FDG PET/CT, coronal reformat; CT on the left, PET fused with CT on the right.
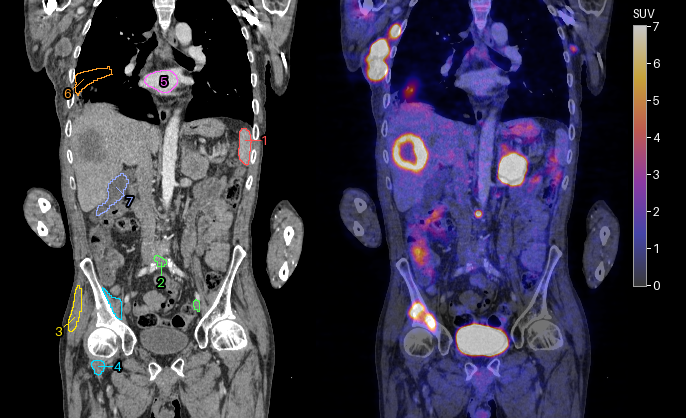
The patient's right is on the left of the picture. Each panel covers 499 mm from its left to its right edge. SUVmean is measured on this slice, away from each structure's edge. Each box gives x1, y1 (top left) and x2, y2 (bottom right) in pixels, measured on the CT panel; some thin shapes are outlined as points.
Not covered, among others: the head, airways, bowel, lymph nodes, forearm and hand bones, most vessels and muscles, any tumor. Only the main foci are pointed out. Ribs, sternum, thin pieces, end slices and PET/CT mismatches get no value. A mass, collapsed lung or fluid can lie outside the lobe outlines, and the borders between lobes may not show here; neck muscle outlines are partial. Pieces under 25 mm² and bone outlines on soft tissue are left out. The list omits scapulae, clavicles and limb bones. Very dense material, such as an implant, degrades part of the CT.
The plane lies in the middle of the trunk.
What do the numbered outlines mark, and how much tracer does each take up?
1: spleen, SUVmean 1.5
2: left iliac or femoral vein
3: right gluteus medius, SUVmean 0.3
4: right iliopsoas, SUVmean 0.4
5: left atrium, SUVmean 1.4
6: right middle lobe, SUVmean 0.7
7: gallbladder, SUVmean 1.2
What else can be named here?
Liver: x1=71 y1=103 x2=139 y2=211 and x1=147 y1=126 x2=159 y2=152; SUVmean 1.6
Left lower lobe: x1=185 y1=76 x2=252 y2=125; SUVmean 0.3
Right lower lobe: x1=77 y1=60 x2=158 y2=123; SUVmean 0.5 away from the focus
Left upper lobe: x1=175 y1=0 x2=249 y2=78; SUVmean 0.3
Right upper lobe: x1=75 y1=0 x2=154 y2=74; SUVmean 0.4
Pancreas: x1=210 y1=158 x2=223 y2=162
Stomach: x1=183 y1=118 x2=224 y2=136; SUVmean 2.5
Aorta: x1=161 y1=109 x2=180 y2=205 and x1=175 y1=23 x2=191 y2=44; SUVmean 1.4
Left iliac or femoral artery: x1=168 y1=258 x2=184 y2=277 and x1=195 y1=292 x2=199 y2=299
Right iliac or femoral artery: x1=136 y1=263 x2=154 y2=276 and x1=124 y1=295 x2=128 y2=301
Right iliac or femoral vein: x1=141 y1=252 x2=151 y2=264 and x1=124 y1=302 x2=130 y2=313
Inferior vena cava: x1=136 y1=122 x2=154 y2=251; SUVmean 1.4
Portal and splenic vein: x1=213 y1=149 x2=226 y2=155
Pulmonary artery: x1=188 y1=47 x2=204 y2=62; SUVmean 1.4
Left gluteus medius: x1=240 y1=261 x2=263 y2=328; SUVmean 0.6
Left gluteus minimus: outline 236,277 240,282 243,311 253,325 253,331 236,313 232,302 232,282; SUVmean 0.5
Right gluteus minimus: x1=80 y1=277 x2=93 y2=326; SUVmean 0.3
Left iliopsoas: outline 194,262 208,292 218,285 228,271 206,311 200,309 200,293 197,290 194,275 and x1=226 y1=355 x2=236 y2=371; SUVmean 0.3
Left hip bone: outline 236,245 239,245 245,254 235,269 231,286 229,287 229,309 234,314 234,318 231,319 232,321 216,324 210,329 206,334 205,345 200,347 195,338 195,329 200,319 210,309 218,296 229,273 233,248 and x1=171 y1=357 x2=182 y2=375; SUVmean 0.4
Right hip bone: outline 86,257 92,263 95,279 112,313 132,331 135,337 134,346 129,354 124,354 121,339 117,336 115,337 109,331 97,329 97,308 94,291 80,266 80,262 and x1=148 y1=362 x2=160 y2=379; SUVmean 0.8 outside the focus
Vertebrae (parts of three levels): x1=155 y1=0 x2=174 y2=7 and x1=157 y1=9 x2=172 y2=22 and x1=160 y1=24 x2=168 y2=30; SUVmean 1.7
Right ribs: x1=94 y1=0 x2=101 y2=5 and x1=82 y1=19 x2=90 y2=33 and x1=74 y1=46 x2=79 y2=56 and x1=69 y1=68 x2=74 y2=82 and x1=68 y1=93 x2=73 y2=107 and x1=65 y1=120 x2=70 y2=135 and x1=66 y1=149 x2=71 y2=161 and x1=69 y1=176 x2=74 y2=187
Left ribs: x1=232 y1=6 x2=239 y2=14 and x1=241 y1=27 x2=248 y2=37 and x1=247 y1=51 x2=252 y2=61 and x1=250 y1=73 x2=255 y2=85 and x1=252 y1=99 x2=257 y2=112 and x1=253 y1=124 x2=258 y2=139 and x1=251 y1=149 x2=255 y2=161 and x1=246 y1=175 x2=251 y2=187
An area of increased uptake lies in the chest, right of the midline, covering x1=48 y1=23 x2=84 y2=82; peak above SUV 7, the top of the scale. Focal uptake in the right hip bone, at x1=93 y1=302 x2=119 y2=329: peak above SUV 7, the top of the scale. Focal uptake in the right lower lobe, at x1=87 y1=81 x2=99 y2=97: peak SUV 4.8 in this picture. A focus of increased uptake lies in the chest, left of the midline, at x1=254 y1=46 x2=260 y2=52; peak SUV 4.1 in this picture. A focus of increased uptake lies at the level of the chest, 19 cm right of the midline, at x1=39 y1=8 x2=54 y2=18; peak SUV 3.1 in this picture.
There is also increased uptake at x1=97 y1=247 x2=107 y2=262 and x1=159 y1=210 x2=165 y2=216 (highest among them: peak above SUV 7, the top of the scale), outside the named organs. Uptake is also increased at x1=140 y1=323 x2=192 y2=356, x1=76 y1=133 x2=111 y2=172, x1=181 y1=151 x2=210 y2=185 and x1=117 y1=212 x2=118 y2=216 (highest among them: peak above SUV 7, the top of the scale).